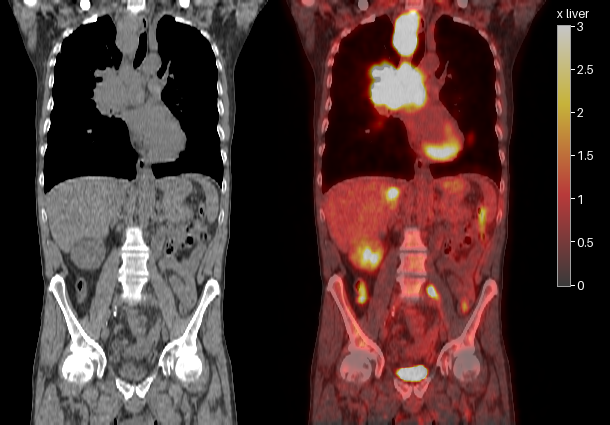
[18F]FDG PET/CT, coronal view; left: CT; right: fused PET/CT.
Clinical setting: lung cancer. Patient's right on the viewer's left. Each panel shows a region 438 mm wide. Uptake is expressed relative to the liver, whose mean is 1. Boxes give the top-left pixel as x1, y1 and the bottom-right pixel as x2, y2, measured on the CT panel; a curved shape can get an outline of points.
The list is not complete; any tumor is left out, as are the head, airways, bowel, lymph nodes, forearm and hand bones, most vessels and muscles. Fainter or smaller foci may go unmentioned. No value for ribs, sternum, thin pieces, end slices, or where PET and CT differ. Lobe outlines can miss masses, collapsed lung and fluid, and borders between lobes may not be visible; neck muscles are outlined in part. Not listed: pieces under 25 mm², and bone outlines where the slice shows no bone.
The plane lies in the middle of the trunk.
[{"structure": "bladder", "location": "x1=119 y1=366 x2=146 y2=377", "uptake": "peak above the display maximum of 3 x liver"}, {"structure": "right kidney", "location": "x1=70 y1=237 x2=102 y2=268", "uptake": "about 2.2 x liver"}, {"structure": "liver", "location": "x1=46 y1=178 x2=116 y2=252", "uptake": "here 1.1 times the whole liver's mean outside the focus"}, {"structure": "lower lobe of the left lung", "location": "x1=152 y1=125 x2=222 y2=186", "uptake": "about 0.2 x liver"}, {"structure": "lower lobe of the right lung", "location": "x1=45 y1=103 x2=136 y2=193", "uptake": "about 0.2 x liver"}, {"structure": "middle lobe of the right lung", "location": "x1=73 y1=103 x2=115 y2=121"}, {"structure": "upper lobe of the left lung", "location": "x1=156 y1=16 x2=218 y2=140", "uptake": "about 0.2 x liver"}, {"structure": "upper lobe of the right lung", "location": "x1=53 y1=16 x2=121 y2=111", "uptake": "about 0.3 x liver"}, {"structure": "pancreas", "location": "x1=163 y1=200 x2=192 y2=221", "uptake": "about 1.0 x liver"}, {"structure": "spleen", "location": "x1=194 y1=175 x2=218 y2=221", "uptake": "about 1.0 x liver"}, {"structure": "stomach with its contents", "location": "x1=159 y1=175 x2=192 y2=202", "uptake": "about 1.2 x liver"}, {"structure": "heart muscle", "location": "outline 169,119 172,119 173,122 178,122 180,125 186,134 187,146 179,158 175,158 174,161 156,161 155,158 150,158 149,147 159,156 171,156 172,153 179,149 181,143 178,131 174,130 170,124 167,124", "uptake": "peak above the display maximum of 3 x liver"}, {"structure": "left atrium", "location": "x1=127 y1=106 x2=165 y2=146", "uptake": "about 0.8 x liver"}, {"structure": "left ventricle", "location": "x1=151 y1=122 x2=180 y2=155", "uptake": "about 1.7 x liver"}, {"structure": "aorta", "location": "x1=138 y1=169 x2=154 y2=224 and x1=142 y1=56 x2=161 y2=71", "uptake": "about 0.8 x liver"}, {"structure": "left iliac artery", "location": "x1=146 y1=294 x2=157 y2=308"}, {"structure": "right iliac artery", "location": "x1=103 y1=312 x2=110 y2=327"}, {"structure": "left iliac vein", "location": "x1=162 y1=325 x2=168 y2=343 and x1=141 y1=291 x2=147 y2=302"}, {"structure": "right iliac vein", "location": "x1=112 y1=294 x2=120 y2=308"}, {"structure": "right external iliac vein", "location": "x1=101 y1=328 x2=107 y2=340"}, {"structure": "IVC", "location": "x1=114 y1=184 x2=125 y2=218"}, {"structure": "pulmonary artery", "location": "x1=148 y1=78 x2=159 y2=93 and x1=123 y1=94 x2=133 y2=102", "uptake": "about 0.8 x liver"}, {"structure": "left gluteus medius", "location": "x1=210 y1=303 x2=219 y2=343", "uptake": "about 0.4 x liver"}, {"structure": "right gluteus medius", "location": "x1=40 y1=294 x2=55 y2=355", "uptake": "about 0.5 x liver"}, {"structure": "left gluteus minimus", "location": "x1=201 y1=309 x2=213 y2=352", "uptake": "about 0.5 x liver"}, {"structure": "right gluteus minimus", "location": "x1=54 y1=303 x2=66 y2=355", "uptake": "about 0.5 x liver"}, {"structure": "left iliopsoas muscle", "location": "outline 155,272 167,284 178,318 187,319 188,316 192,316 189,324 184,328 181,336 176,337 176,340 171,340 168,328 161,315 154,286 and x1=189 y1=375 x2=206 y2=393", "uptake": "about 0.5 x liver"}, {"structure": "right iliopsoas muscle", "location": "outline 111,253 115,253 118,262 112,296 107,315 100,325 96,340 90,340 90,337 78,324 72,309 80,319 89,318 97,281 103,271 106,259 and x1=62 y1=384 x2=78 y2=396", "uptake": "about 0.5 x liver"}, {"structure": "left iliac bone and acetabulum", "location": "outline 207,281 216,281 218,293 209,300 203,309 203,315 195,337 195,352 186,352 185,355 181,356 180,361 173,362 173,368 170,369 169,374 163,374 158,368 160,356 168,344 178,341 179,337 182,337 187,330 193,316 196,315 197,309 201,305", "uptake": "about 0.8 x liver"}, {"structure": "left pubis", "location": "x1=136 y1=375 x2=154 y2=396", "uptake": "about 0.8 x liver"}, {"structure": "right iliac bone and acetabulum", "location": "outline 56,275 60,275 62,278 64,296 77,324 80,325 89,340 94,341 104,353 106,371 101,377 98,377 96,365 90,365 90,362 86,361 85,358 73,355 70,349 73,341 67,327 64,312 53,291 49,290 51,278 55,278", "uptake": "about 0.9 x liver"}, {"structure": "right pubis", "location": "x1=116 y1=378 x2=132 y2=399", "uptake": "about 1.0 x liver"}, {"structure": "left clavicle", "location": "x1=180 y1=0 x2=188 y2=5"}, {"structure": "right clavicle", "location": "x1=81 y1=0 x2=89 y2=8"}, {"structure": "left femur", "location": "x1=175 y1=356 x2=201 y2=380", "uptake": "about 0.3 x liver"}, {"structure": "right femur", "location": "x1=62 y1=356 x2=93 y2=380", "uptake": "about 0.5 x liver"}, {"structure": "right humerus", "location": "x1=24 y1=0 x2=35 y2=8"}, {"structure": "vertebrae (parts of five levels)", "location": "x1=119 y1=0 x2=144 y2=8 and x1=132 y1=9 x2=137 y2=11 and x1=122 y1=228 x2=146 y2=249 and x1=119 y1=253 x2=148 y2=274 and x1=119 y1=275 x2=146 y2=299", "uptake": "about 1.2 x liver"}, {"structure": "right ribs", "location": "x1=84 y1=16 x2=96 y2=24 and x1=63 y1=31 x2=72 y2=36 and x1=53 y1=44 x2=60 y2=52 and x1=50 y1=59 x2=55 y2=65 and x1=49 y1=75 x2=52 y2=86 and x1=48 y1=97 x2=52 y2=111 and x1=44 y1=119 x2=49 y2=133 and x1=41 y1=144 x2=46 y2=155 and x1=40 y1=175 x2=42 y2=183 and x1=42 y1=209 x2=46 y2=221"}, {"structure": "left ribs", "location": "x1=176 y1=19 x2=187 y2=24 and x1=201 y1=31 x2=209 y2=40 and x1=212 y1=47 x2=217 y2=55 and x1=216 y1=62 x2=220 y2=71 and x1=217 y1=84 x2=221 y2=93 and x1=218 y1=103 x2=222 y2=115 and x1=217 y1=125 x2=223 y2=140 and x1=221 y1=150 x2=225 y2=161 and x1=222 y1=178 x2=225 y2=193 and x1=219 y1=209 x2=223 y2=218"}]
Increased uptake in or close to the right kidney lies at x1=84 y1=247 x2=101 y2=265; peak above the display maximum of 3 x liver.
An area of increased uptake lies in the chest, right of the midline, next to the upper lobe of the right lung, covering x1=90 y1=59 x2=147 y2=111; peak above the display maximum of 3 x liver. Increased uptake in the chest, near the midline, next to the upper lobe of the right lung covers x1=114 y1=9 x2=142 y2=55 (peak above the display maximum of 3 x liver). There is a focus of increased uptake at the edge of the liver (peak above the display maximum of 3 x liver), at x1=108 y1=187 x2=120 y2=199.
Further areas of uptake in the abdomen or pelvis: x1=81 y1=284 x2=87 y2=302, x1=149 y1=284 x2=158 y2=296 and x1=202 y1=209 x2=206 y2=221; brightest of these: peak above the display maximum of 3 x liver.